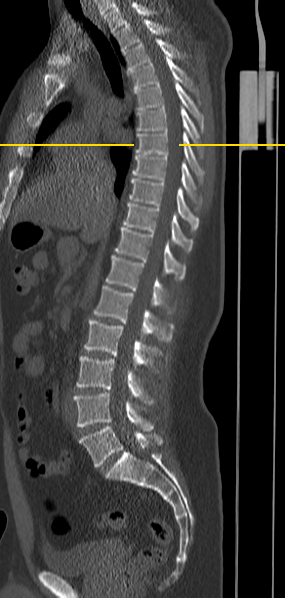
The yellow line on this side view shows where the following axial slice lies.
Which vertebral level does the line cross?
The slice is at T7.
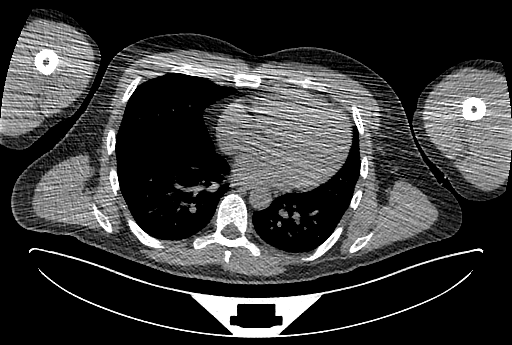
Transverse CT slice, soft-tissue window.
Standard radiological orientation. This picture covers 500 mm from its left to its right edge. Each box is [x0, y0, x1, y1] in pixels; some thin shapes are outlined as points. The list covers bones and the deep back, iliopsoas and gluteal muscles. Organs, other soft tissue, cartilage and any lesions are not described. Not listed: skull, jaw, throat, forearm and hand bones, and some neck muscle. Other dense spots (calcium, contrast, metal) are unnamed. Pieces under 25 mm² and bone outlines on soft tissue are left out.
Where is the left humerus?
At [462, 97, 485, 119].
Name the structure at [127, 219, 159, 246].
Right 7th rib.
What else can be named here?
Right 3rd rib: [178, 66, 191, 74]
Left 6th rib: [351, 190, 360, 208]
T7 vertebra: outline 229,195 239,196 245,204 247,226 245,231 241,231 234,223 226,223 219,234 226,239 245,238 259,250 259,254 254,254 247,246 228,246 219,242 195,248 198,238 217,232 218,210
Left 5th rib: [361, 156, 367, 177]
Left 7th rib: [308, 227, 342, 260]
Left deep back muscles: [232, 249, 274, 271]
Right 4th rib: [124, 78, 139, 98]
Right scapula: [94, 208, 111, 231]
Right 6th rib: [111, 170, 117, 192]
Right humerus: [34, 49, 58, 74]
Sternum: [233, 73, 261, 86]
Right 5th rib: [107, 130, 114, 152]
Left 4th rib: [352, 107, 362, 132]
Left scapula: [350, 235, 370, 251]
Right deep back muscles: [183, 244, 223, 263]
Part of T6: [224, 252, 230, 262]